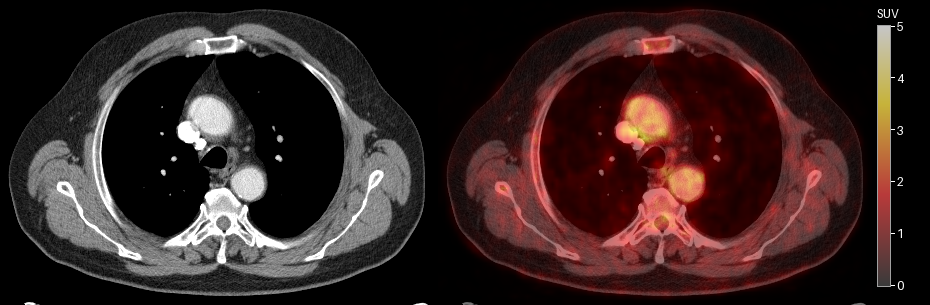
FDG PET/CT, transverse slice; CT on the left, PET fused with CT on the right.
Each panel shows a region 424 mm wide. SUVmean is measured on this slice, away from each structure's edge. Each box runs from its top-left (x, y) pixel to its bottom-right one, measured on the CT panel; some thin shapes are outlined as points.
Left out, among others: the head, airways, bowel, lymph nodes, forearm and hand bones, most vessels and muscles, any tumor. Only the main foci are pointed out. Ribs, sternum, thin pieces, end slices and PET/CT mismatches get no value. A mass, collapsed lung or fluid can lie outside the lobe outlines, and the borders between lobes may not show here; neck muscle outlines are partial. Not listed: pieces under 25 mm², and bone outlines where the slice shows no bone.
The slice passes through the chest.
The left lower lobe is at (249, 181) to (331, 236), SUVmean about 0.6. Left upper lobe, (219, 53) to (342, 195), SUVmean about 0.6. Right upper lobe (102, 55) to (211, 234): SUVmean about 0.6. Aorta, (191, 96) to (231, 134) and (231, 167) to (264, 200), SUVmean about 2.5. Left deep back muscles (228, 238) to (256, 260): SUVmean about 1.0. Right deep back muscles (186, 238) to (218, 262): SUVmean about 1.0. The left scapula is at outline (377, 170) (382, 172) (382, 177) (369, 191) (364, 207) (353, 222) (325, 248) (321, 257) (306, 259) (317, 253) (346, 228) (362, 206) (370, 175). The right scapula is at outline (59, 182) (67, 182) (71, 186) (88, 222) (140, 257) (119, 254) (112, 241) (83, 220) (73, 199) (58, 190). Sternum at (203, 35) to (237, 53). The vertebrae (parts of two levels) are at (206, 189) to (239, 206) and outline (212, 210) (236, 213) (236, 222) (253, 237) (253, 245) (248, 245) (236, 232) (226, 232) (231, 220) (225, 214) (214, 221) (221, 232) (212, 232) (201, 242) (192, 243) (195, 235) (211, 222) (209, 213) and (217, 240) to (225, 262). Right ribs at outline (114, 93) (102, 130) (101, 165) (114, 214) (121, 223) (115, 220) (102, 199) (92, 157) (98, 121) and outline (202, 206) (205, 208) (206, 220) (192, 235) (189, 242) (185, 245) (178, 243) (165, 245) (197, 220). Left ribs at (305, 63) to (342, 112) and outline (244, 207) (246, 218) (254, 229) (269, 240) (290, 245) (284, 248) (258, 245) (239, 220).